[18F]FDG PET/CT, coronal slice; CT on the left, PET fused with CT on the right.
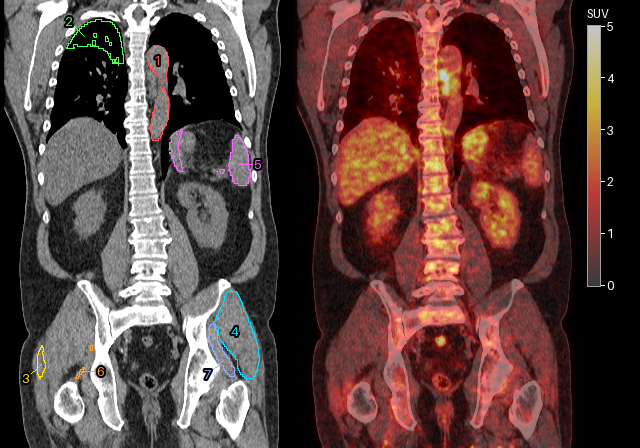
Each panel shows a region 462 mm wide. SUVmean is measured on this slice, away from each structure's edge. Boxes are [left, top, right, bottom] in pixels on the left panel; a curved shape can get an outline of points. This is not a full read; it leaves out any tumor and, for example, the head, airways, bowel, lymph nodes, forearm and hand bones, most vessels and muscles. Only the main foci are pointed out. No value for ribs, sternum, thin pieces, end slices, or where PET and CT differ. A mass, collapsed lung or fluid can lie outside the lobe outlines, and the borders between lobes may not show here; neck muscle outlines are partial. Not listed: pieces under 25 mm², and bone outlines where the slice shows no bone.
The plane lies in the back part of the trunk.
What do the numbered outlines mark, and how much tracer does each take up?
1: aorta, SUVmean 1.8
2: right upper lobe, SUVmean 1.0
3: right gluteus maximus, SUVmean 0.8
4: left gluteus medius, SUVmean 0.8
5: spleen, SUVmean 2.1
6: right gluteus minimus
7: left gluteus minimus, SUVmean 1.0
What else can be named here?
Left kidney: [176, 182, 228, 248]; SUVmean 2.4
Right kidney: [73, 189, 104, 237]; SUVmean 2.2
Liver: [42, 116, 121, 205]; SUVmean 2.5
Left lower lobe: outline 151,36 171,45 179,45 187,49 214,49 217,52 229,90 234,119 240,127 220,117 219,119 205,119 198,123 188,123 176,128 168,135 165,141 164,160 166,161 166,168 163,177 162,137 168,123 169,112 171,111 168,73 171,79 175,79 175,83 170,90 171,96 184,97 187,86 179,72 180,64 176,61 169,68 168,52 161,44 151,44 150,46 149,39; SUVmean 0.6
Right lower lobe: [46, 47, 126, 147]; SUVmean 0.8
Left upper lobe: [152, 13, 217, 50]; SUVmean 0.5
Stomach: [179, 131, 195, 156]; SUVmean 3.0
Pulmonary artery: [179, 79, 184, 87]
Right deep back muscles: [116, 0, 128, 3]
Right gluteus medius: [43, 287, 90, 391]; SUVmean 0.8
Left iliopsoas: outline 166,208 172,212 184,232 195,264 196,280 190,295 195,296 199,292 206,291 213,296 212,301 202,306 194,314 191,314 185,305 185,300 169,271 169,242 173,232 166,220; SUVmean 0.8
Right psoas: [102, 216, 128, 288]; SUVmean 1.0
Right iliacus: [95, 289, 100, 297]
Left ilium, acetabulum and ischium: outline 220,279 226,279 229,286 222,299 219,300 217,308 205,321 207,348 218,368 208,384 207,391 198,397 189,416 189,423 184,428 181,428 176,422 183,408 185,367 190,353 187,322 188,319 195,319 214,305 218,295; SUVmean 1.3
Right hip bone: outline 80,279 87,281 97,301 108,309 107,321 109,335 112,340 107,355 114,375 116,408 123,422 120,430 115,430 104,421 98,408 98,390 90,378 90,369 95,359 96,317 88,300 77,286 77,281; SUVmean 1.4
Sacrum: [109, 304, 170, 338]; SUVmean 2.0
Left femur: [216, 381, 248, 438] and [208, 373, 216, 385]; SUVmean 0.8
Right femur: [54, 382, 83, 423]; SUVmean 0.7
Left scapula: outline 205,0 241,0 243,29 250,47 254,66 255,81 252,96 249,93 248,69 240,37 223,9 216,3 207,3; SUVmean 1.2
Right scapula: outline 43,0 53,0 54,2 66,0 66,8 62,14 49,21 37,36 28,82 30,104 29,110 26,110 24,97 40,20 40,11 37,7; SUVmean 1.1
Vertebrae (parts of 18 levels): [141, 0, 146, 3] and [143, 0, 166, 12] and [124, 4, 134, 14] and [118, 13, 152, 33] and [129, 34, 146, 48] and [129, 49, 143, 61] and [127, 62, 142, 76] and [129, 77, 143, 91] and [127, 90, 145, 106] and [124, 107, 146, 123] and [124, 122, 146, 136] and [127, 139, 149, 153] and [130, 156, 153, 173] and [129, 174, 156, 192] and [129, 195, 159, 215] and [131, 216, 166, 237] and [129, 238, 170, 258] and [130, 261, 165, 280] and [121, 281, 168, 301]; SUVmean 2.5 outside the focus
Right ribs: [80, 11, 97, 20] and [65, 26, 73, 36] and [55, 45, 62, 55] and [51, 62, 57, 70] and [49, 79, 55, 85] and [46, 97, 52, 108] and [43, 122, 48, 132] and [38, 144, 43, 155] and [38, 172, 42, 185] and [43, 212, 47, 222]
Left ribs: [195, 13, 204, 21] and [151, 17, 158, 23] and [211, 28, 217, 36] and [218, 41, 223, 50] and [220, 54, 227, 63] and [225, 69, 231, 78] and [230, 86, 236, 95] and [235, 111, 240, 121] and [244, 139, 250, 147] and [252, 171, 256, 181] and [249, 212, 252, 216]
Increased uptake in or close to the left kidney lies at [190, 191, 192, 194]; peak SUV 4.5 in this picture.
A focus of increased uptake lies in the chest, left of the midline, next to the aorta, at [145, 69, 157, 93]; peak above SUV 5, the top of the scale. There is a focus of increased uptake in the spine (peak above SUV 5, the top of the scale), at [140, 165, 144, 168].
There is increased uptake outside the named organs at [145, 337, 149, 342] (peak SUV 4.7 in this picture).